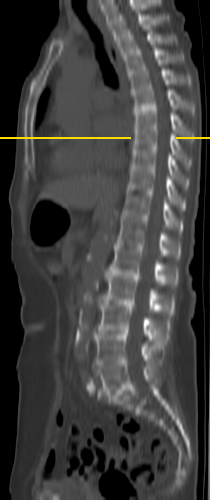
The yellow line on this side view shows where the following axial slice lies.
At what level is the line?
Level: T8.
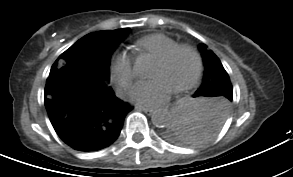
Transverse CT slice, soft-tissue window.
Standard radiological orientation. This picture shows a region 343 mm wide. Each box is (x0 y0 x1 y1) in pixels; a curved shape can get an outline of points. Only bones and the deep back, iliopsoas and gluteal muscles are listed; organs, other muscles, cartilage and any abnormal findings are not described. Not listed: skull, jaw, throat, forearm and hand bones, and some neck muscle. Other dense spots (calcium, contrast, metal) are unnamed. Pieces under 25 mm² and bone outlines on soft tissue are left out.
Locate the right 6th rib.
At (38 89 42 105).
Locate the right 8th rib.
At (79 146 115 158) and (121 131 124 139).
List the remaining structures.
Left 4th rib: (188 30 205 42)
Right deep back muscles: (114 149 134 162)
T8 vertebra: outline 133,113 144,116 148,136 163,148 162,152 144,145 127,146 118,153 113,153 115,146 127,138 127,119
Left 5th rib: (223 62 231 74)
Right 7th rib: (46 120 60 144)
Right 4th rib: (57 43 71 54)
Left 8th rib: outline 152,130 166,143 191,150 192,152 174,152 164,148 150,134
Left deep back muscles: (141 149 172 163)
Left 6th rib: (233 86 239 103)
Sternum: (119 18 146 26)
Left 7th rib: (216 118 231 142)
Right scapula: (32 124 49 139)
Right 5th rib: (43 67 49 78)
Left scapula: (236 112 249 126)
Part of T7: (136 151 139 163)